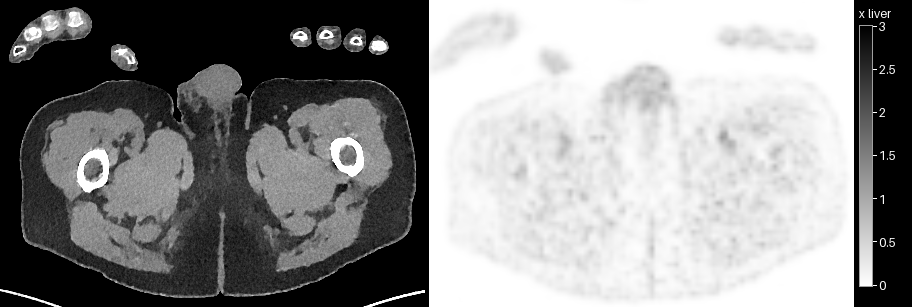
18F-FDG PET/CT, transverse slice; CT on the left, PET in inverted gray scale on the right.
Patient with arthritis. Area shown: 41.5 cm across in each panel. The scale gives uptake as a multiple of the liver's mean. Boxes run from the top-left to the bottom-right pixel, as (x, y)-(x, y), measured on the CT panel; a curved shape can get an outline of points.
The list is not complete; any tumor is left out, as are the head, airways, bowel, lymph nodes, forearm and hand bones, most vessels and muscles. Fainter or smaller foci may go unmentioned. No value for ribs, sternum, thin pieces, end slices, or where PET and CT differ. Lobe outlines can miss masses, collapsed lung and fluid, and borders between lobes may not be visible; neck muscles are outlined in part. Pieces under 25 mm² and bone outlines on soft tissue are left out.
Upper thighs.
Structures:
- Left gluteus maximus: (285, 192)-(359, 265); about 0.3 x liver
- Right gluteus maximus: (71, 204)-(165, 270); about 0.3 x liver
- Left femur: (330, 136)-(364, 176); about 0.4 x liver
- Right femur: (77, 148)-(109, 192); about 0.3 x liver